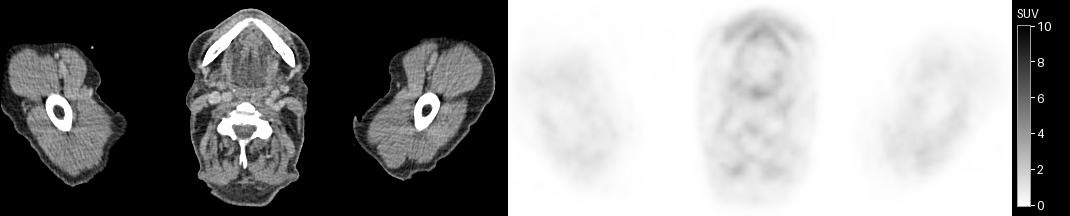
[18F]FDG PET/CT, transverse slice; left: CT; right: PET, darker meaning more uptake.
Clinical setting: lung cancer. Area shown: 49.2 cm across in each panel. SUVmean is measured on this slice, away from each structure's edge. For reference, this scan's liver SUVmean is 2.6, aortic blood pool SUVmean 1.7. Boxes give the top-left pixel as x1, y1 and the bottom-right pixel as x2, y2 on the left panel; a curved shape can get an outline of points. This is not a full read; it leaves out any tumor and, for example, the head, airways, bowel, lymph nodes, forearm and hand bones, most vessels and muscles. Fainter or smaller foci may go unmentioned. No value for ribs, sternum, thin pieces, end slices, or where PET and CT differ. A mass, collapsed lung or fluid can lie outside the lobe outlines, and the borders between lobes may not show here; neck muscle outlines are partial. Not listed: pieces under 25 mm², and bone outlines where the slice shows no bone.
Level of the middle cervical spine.
Structures:
- Left humerus: x1=414 y1=92 x2=439 y2=130; SUVmean 0.4
- Right humerus: x1=46 y1=93 x2=71 y2=131; SUVmean 0.6
- Cervical vertebrae (parts of three levels): x1=236 y1=103 x2=254 y2=112 and x1=218 y1=110 x2=271 y2=138 and x1=239 y1=141 x2=246 y2=166; SUVmean 0.8